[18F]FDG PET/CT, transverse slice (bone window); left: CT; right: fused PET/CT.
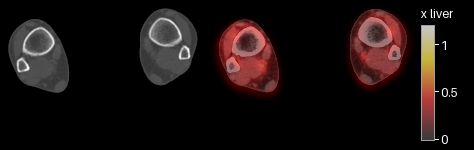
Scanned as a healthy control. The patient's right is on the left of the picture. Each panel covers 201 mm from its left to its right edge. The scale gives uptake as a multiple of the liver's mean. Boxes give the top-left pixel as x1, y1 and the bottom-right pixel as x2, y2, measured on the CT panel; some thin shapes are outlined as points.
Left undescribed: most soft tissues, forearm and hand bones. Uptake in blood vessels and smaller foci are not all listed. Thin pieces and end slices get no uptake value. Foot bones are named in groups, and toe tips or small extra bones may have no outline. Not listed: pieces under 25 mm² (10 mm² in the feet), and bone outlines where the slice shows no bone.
Lower legs.
The left fibula is at x1=178 y1=45 x2=190 y2=59. Right fibula at x1=16 y1=57 x2=29 y2=72. Left tibia, x1=148 y1=17 x2=182 y2=47, mean uptake 0.1 times the liver's. Right tibia, x1=22 y1=26 x2=54 y2=56, mean uptake 0.2 times the liver's.